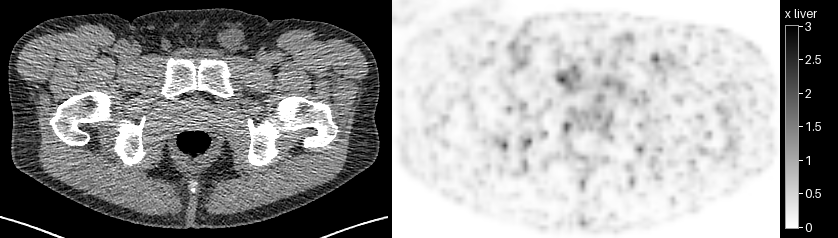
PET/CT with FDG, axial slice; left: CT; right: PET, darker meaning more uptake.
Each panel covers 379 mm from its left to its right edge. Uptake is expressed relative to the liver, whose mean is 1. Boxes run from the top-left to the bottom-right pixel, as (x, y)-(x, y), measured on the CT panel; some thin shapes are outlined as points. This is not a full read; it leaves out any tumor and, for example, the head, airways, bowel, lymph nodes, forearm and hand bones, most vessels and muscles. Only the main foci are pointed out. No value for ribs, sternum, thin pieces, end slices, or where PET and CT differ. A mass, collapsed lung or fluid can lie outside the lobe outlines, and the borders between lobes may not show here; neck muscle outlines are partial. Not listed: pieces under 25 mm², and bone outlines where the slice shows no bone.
Pelvis.
[{"structure": "left femoral artery", "location": "(272, 54)-(281, 60)"}, {"structure": "left femoral vein", "location": "(260, 55)-(267, 63)"}, {"structure": "left gluteus maximus", "location": "(209, 147)-(342, 213)", "uptake": "about 0.2 x liver"}, {"structure": "right gluteus maximus", "location": "(44, 146)-(176, 213)", "uptake": "about 0.2 x liver"}, {"structure": "left iliopsoas muscle", "location": "(280, 63)-(310, 91)", "uptake": "about 0.4 x liver"}, {"structure": "right iliopsoas muscle", "location": "(81, 58)-(113, 83)", "uptake": "about 0.2 x liver"}, {"structure": "left ischium", "location": "(248, 118)-(277, 165)", "uptake": "about 0.4 x liver"}, {"structure": "left pubis", "location": "(198, 60)-(233, 97)", "uptake": "about 0.7 x liver"}, {"structure": "right ischium", "location": "(115, 117)-(145, 165)", "uptake": "about 0.6 x liver"}, {"structure": "right pubis", "location": "(161, 58)-(194, 97)", "uptake": "about 1.0 x liver"}, {"structure": "coccyx or lowest sacrum", "location": "(191, 184)-(194, 191)"}, {"structure": "left femur", "location": "(278, 95)-(337, 147)", "uptake": "about 0.2 x liver"}, {"structure": "right femur", "location": "(50, 91)-(110, 145)", "uptake": "about 0.2 x liver"}]